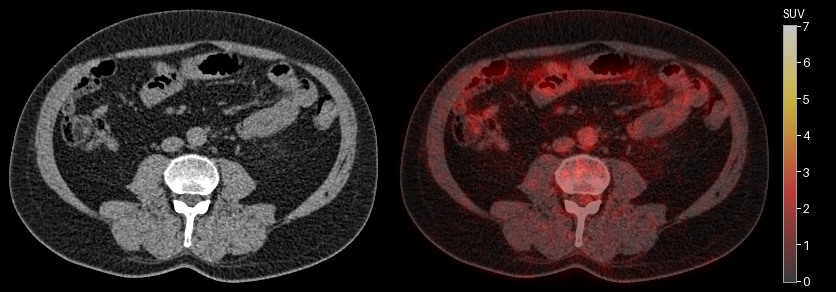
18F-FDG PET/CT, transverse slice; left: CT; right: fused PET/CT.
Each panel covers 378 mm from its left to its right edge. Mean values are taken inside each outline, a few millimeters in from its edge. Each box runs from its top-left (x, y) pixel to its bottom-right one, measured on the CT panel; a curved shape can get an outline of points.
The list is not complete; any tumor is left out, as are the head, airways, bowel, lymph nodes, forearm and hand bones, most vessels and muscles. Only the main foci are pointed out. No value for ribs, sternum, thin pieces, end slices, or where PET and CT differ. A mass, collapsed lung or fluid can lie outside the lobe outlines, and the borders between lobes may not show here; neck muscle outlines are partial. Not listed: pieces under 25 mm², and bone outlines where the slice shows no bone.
Abdomen.
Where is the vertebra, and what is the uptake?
At (164, 154) to (218, 193) and outline (207, 201) (206, 210) (196, 213) (192, 219) (189, 239) (191, 244) (185, 246) (187, 217) (175, 209) (175, 202) (192, 208); SUVmean 1.7.
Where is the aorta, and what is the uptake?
At (187, 127) to (206, 146); SUVmean 2.1.
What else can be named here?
Left deep back muscles: (196, 211) to (263, 258); SUVmean 0.7
Right deep back muscles: (115, 211) to (183, 255); SUVmean 0.8
Left psoas: (219, 161) to (251, 201); SUVmean 0.8
Right psoas: (132, 156) to (164, 200); SUVmean 0.9
Inferior vena cava: (162, 136) to (183, 150); SUVmean 1.5